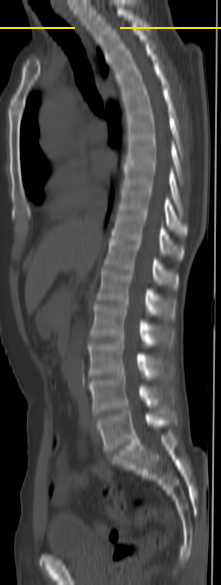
The yellow line on this side view shows where the following axial slice lies.
Level: T2.
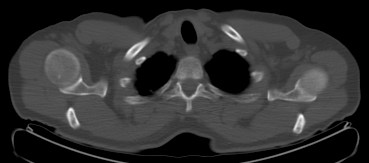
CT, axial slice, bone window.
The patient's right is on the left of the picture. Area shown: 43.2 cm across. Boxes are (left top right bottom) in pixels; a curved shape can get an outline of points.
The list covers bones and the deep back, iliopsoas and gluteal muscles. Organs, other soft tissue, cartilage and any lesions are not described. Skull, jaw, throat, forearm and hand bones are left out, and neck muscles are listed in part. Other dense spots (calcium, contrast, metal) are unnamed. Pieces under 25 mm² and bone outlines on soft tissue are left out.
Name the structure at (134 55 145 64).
Right 1st rib.
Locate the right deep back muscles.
At (159 99 183 116).
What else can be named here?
Left clavicle: (223 26 244 44)
Right 2nd rib: (118 76 130 86)
Left 3rd rib: (236 94 259 102) and (204 82 215 91)
Left 1st rib: (236 43 246 56)
Left humerus: (298 66 328 98)
Right scapula: (59 77 107 127)
T2 vertebra: (175 57 202 79) and (185 97 192 110)
Right 3rd rib: (124 96 145 103) and (165 76 175 87)
Left 2nd rib: (251 70 264 81)
Left deep back muscles: (193 98 216 117)
Left scapula: outline 297,81 314,99 303,110 306,124 300,132 293,129 297,117 295,107 283,100 270,100 267,97 269,88 286,91
Right humerus: (44 48 80 87)
Part of T3: (163 82 186 99) and (191 84 216 100)
Right clavicle: (124 40 146 61)